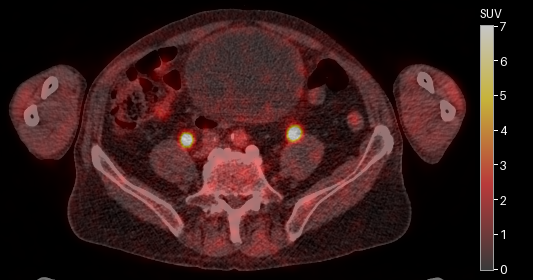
FDG PET/CT, axial slice; fused image.
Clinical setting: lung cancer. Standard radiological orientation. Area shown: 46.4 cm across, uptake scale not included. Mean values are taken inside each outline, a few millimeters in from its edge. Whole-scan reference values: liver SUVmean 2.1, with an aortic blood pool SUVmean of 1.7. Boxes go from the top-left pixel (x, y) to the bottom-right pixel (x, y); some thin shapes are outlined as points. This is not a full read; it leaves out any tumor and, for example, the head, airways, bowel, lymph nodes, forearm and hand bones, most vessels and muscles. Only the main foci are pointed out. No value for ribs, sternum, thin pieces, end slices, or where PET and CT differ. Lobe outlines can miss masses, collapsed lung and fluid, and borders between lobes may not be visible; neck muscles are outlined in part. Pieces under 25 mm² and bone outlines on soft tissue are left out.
Pelvic level.
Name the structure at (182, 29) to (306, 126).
Bladder, SUV up to 1.9 here.
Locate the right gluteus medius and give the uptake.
Outline (104, 177) (150, 208) (163, 226) (156, 229) (116, 203) (102, 187); mean SUV 0.7.
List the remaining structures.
Right paraspinal muscles: (187, 218) to (230, 253); mean SUV 1.1
Left gluteus medius: outline (379, 161) (383, 162) (380, 175) (360, 201) (331, 221) (314, 229) (308, 227) (311, 216) (325, 201) (357, 181); mean SUV 0.9
Right psoas muscle: (151, 141) to (194, 181); mean SUV 0.9
Right common iliac vein: (195, 147) to (209, 158)
Left iliac bone: outline (378, 124) (386, 125) (389, 130) (391, 150) (354, 181) (321, 201) (309, 214) (300, 235) (295, 240) (288, 240) (285, 224) (298, 199) (331, 187) (351, 174) (361, 161); mean SUV 1.1
Left paraspinal muscles: (244, 221) to (283, 255); mean SUV 1.3
Right common iliac artery: (202, 131) to (218, 144)
Left common iliac artery: (231, 130) to (247, 146)
Left iliacus muscle: outline (365, 137) (366, 144) (354, 169) (323, 186) (308, 190) (354, 154); mean SUV 1.0
Left psoas muscle: (279, 134) to (321, 176); mean SUV 0.9
Vertebra: (185, 150) to (281, 241); mean SUV 1.7
Right iliac bone: outline (93, 144) (101, 148) (128, 182) (174, 208) (183, 222) (178, 237) (149, 206) (94, 167) (91, 161); mean SUV 1.1
There is also increased uptake at (287, 125) to (301, 141) and (180, 132) to (192, 147) (brightest of these: peak above the display maximum of SUV 7).